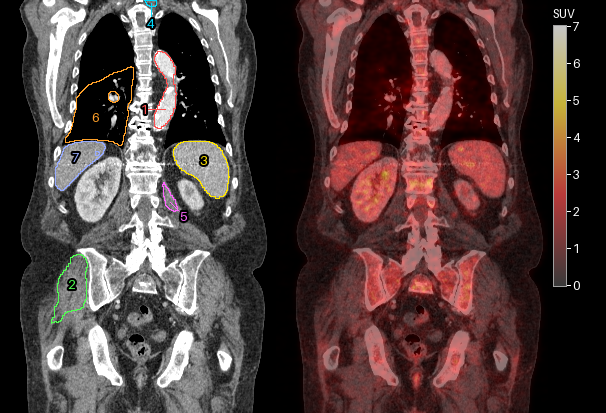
FDG PET/CT, coronal reformat; CT on the left, PET fused with CT on the right.
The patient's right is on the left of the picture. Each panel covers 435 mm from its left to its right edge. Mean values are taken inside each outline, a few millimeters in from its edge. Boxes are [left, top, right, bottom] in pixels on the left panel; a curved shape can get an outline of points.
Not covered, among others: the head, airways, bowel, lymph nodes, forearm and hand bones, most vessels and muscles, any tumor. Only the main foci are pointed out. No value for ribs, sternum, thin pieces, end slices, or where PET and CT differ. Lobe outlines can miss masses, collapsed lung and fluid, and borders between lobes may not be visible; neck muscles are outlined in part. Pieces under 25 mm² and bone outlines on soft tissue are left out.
The plane lies in the back part of the trunk.
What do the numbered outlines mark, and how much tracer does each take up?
1: aorta, SUVmean 1.8, below the liver
2: right gluteus medius, SUVmean 0.8
3: spleen, SUVmean 2.2, similar to the liver
4: left deep back muscles
5: left psoas, SUVmean 0.7
6: right lower lobe, SUVmean 0.9, below the liver
7: liver, SUVmean 2.2
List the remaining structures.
Left kidney: [177, 179, 203, 208]; SUVmean 1.7, below the liver
Right kidney: [74, 156, 121, 221]; SUVmean 2.4, similar to the liver
Left lower lobe: [165, 67, 224, 147]; SUVmean 0.7, well below the liver
Left upper lobe: [159, 13, 208, 72]; SUVmean 0.5, well below the liver
Right upper lobe: [78, 14, 133, 89]; SUVmean 0.5, well below the liver
Right deep back muscles: [120, 0, 133, 7] and [118, 243, 125, 248]
Left gluteus maximus: [227, 314, 240, 355] and [212, 392, 225, 412]; SUVmean 0.8
Right gluteus maximus: [39, 304, 50, 331] and [58, 400, 64, 410]
Left gluteus medius: [198, 259, 228, 333]; SUVmean 0.7
Right psoas: [110, 182, 126, 223]; SUVmean 0.8
Left ilium: [177, 249, 208, 313]; SUVmean 2.3
Left hip bone: [157, 332, 190, 387]; SUVmean 1.9
Right ilium: [78, 247, 109, 309]; SUVmean 2.2
Right hip bone: [89, 326, 121, 384]; SUVmean 1.6
Sacrum: [105, 259, 138, 300] and [152, 261, 181, 303] and [131, 278, 156, 293]; SUVmean 2.3
Right clavicle: [74, 0, 86, 3]
Left femur: [218, 351, 230, 370]
Right femur: [47, 346, 62, 370]; SUVmean 0.9
Right humerus: [43, 0, 54, 7]
Left scapula: outline 193,1 199,7 206,9 214,7 217,11 217,30 223,50 225,52 228,67 228,81 231,85 231,106 227,101 230,92 229,84 226,78 226,61 220,42 218,40 217,30 211,20 193,8; SUVmean 1.6
Right scapula: outline 64,6 73,11 82,6 84,15 80,21 66,29 62,39 54,84 54,103 63,124 62,126 57,126 52,118 46,94 46,74 50,36 51,32 54,31 51,17 55,11; SUVmean 1.4
Vertebrae (parts of 17 levels): [136, 0, 142, 1] and [127, 4, 150, 13] and outline 134,13 135,24 140,28 146,25 149,27 149,29 132,31 133,24 131,22 131,19 129,18 129,14 and [145, 13, 151, 23] and [133, 31, 152, 46] and [134, 47, 151, 61] and [136, 62, 151, 75] and [138, 77, 150, 89] and [131, 92, 151, 106] and [129, 107, 151, 123] and [129, 124, 151, 138] and [125, 139, 154, 155] and [125, 148, 161, 170] and [127, 173, 161, 193] and [131, 195, 138, 207] and [151, 197, 158, 207] and [147, 211, 173, 241] and outline 134,212 136,212 137,218 144,226 142,243 138,243 136,227 134,225 127,226 123,230 118,230 119,227 129,223 and [157, 229, 161, 241] and [131, 232, 136, 243] and [134, 238, 159, 258] and outline 162,246 164,255 158,264 153,265 147,256 142,259 138,266 132,264 132,257 129,256 131,249 133,249 135,257 142,257 143,254 148,253 153,259 156,259 160,256 159,251; SUVmean 2.1
Right ribs: [121, 15, 127, 21] and [129, 31, 131, 35] and [79, 32, 85, 43] and [75, 49, 81, 60] and [73, 66, 78, 76] and [71, 83, 76, 93] and [70, 100, 75, 111] and [65, 121, 70, 131] and [54, 146, 60, 159] and [49, 176, 53, 185] and [59, 205, 65, 211]
Left ribs: [155, 11, 161, 16] and [188, 17, 198, 30] and [201, 38, 206, 46] and [206, 54, 213, 63] and [211, 74, 217, 83] and [214, 92, 220, 103] and [218, 114, 222, 125] and [226, 142, 231, 155] and [232, 177, 236, 187] and [225, 206, 229, 215]
Increased uptake in or close to the right kidney lies at [106, 172, 109, 175]; peak SUV 4.4 in this picture.